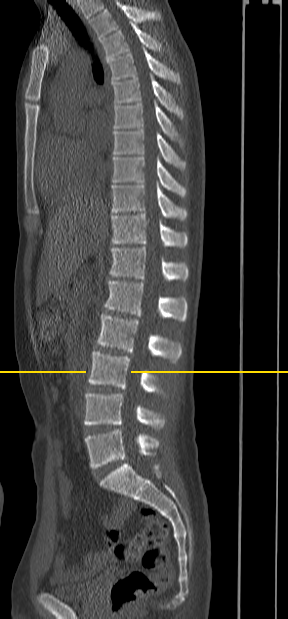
The yellow line on this side view shows where the following axial slice lies.
Level: L3.
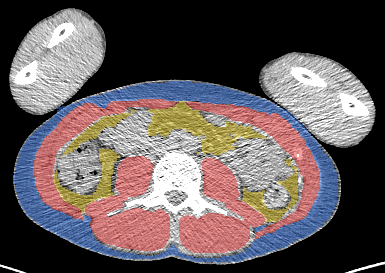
CT, axial slice, soft-tissue window, with three tissues tinted.
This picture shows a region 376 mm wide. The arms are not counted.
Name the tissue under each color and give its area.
Yellow: visceral fat, 52 cm²
Blue: subcutaneous fat, 98 cm²
Red: skeletal muscle, 146 cm²